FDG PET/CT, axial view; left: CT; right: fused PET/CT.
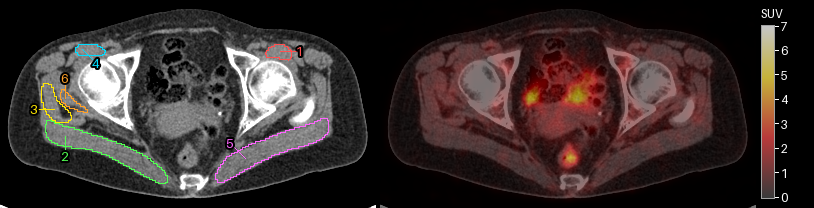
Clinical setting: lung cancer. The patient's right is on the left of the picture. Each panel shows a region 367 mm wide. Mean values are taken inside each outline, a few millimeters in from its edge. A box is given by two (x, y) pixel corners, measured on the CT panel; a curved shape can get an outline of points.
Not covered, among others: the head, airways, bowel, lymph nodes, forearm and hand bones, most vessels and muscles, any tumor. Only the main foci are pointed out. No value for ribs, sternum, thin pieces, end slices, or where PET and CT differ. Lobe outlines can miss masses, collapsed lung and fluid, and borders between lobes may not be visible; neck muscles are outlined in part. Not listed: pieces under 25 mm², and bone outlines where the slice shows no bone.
Pelvis.
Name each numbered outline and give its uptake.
1: left iliopsoas, SUVmean 0.5
2: right gluteus maximus, SUVmean 0.5
3: right gluteus medius, SUVmean 0.8
4: right iliopsoas, SUVmean 0.6
5: left gluteus maximus, SUVmean 0.5
6: right gluteus minimus
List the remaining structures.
Left femoral artery: (258, 41)-(267, 46)
Right femoral artery: (101, 41)-(111, 46)
Left femoral vein: (248, 43)-(257, 49)
Right external iliac or femoral vein: (112, 43)-(121, 49)
Left hip bone around the acetabulum: outline (226, 46) (257, 57) (258, 64) (248, 71) (249, 84) (256, 97) (275, 108) (241, 134) (238, 134) (238, 129) (246, 103) (241, 77) (230, 64); SUVmean 1.1
Right ilium, acetabulum and superior pubic ramus: (90, 49)-(140, 128); SUVmean 0.9
Coccyx or lowest sacrum: (179, 174)-(206, 188)
Left femur: (249, 60)-(298, 105) and (292, 97)-(313, 123); SUVmean 0.4
Right femur: (78, 59)-(120, 102); SUVmean 0.3
There is also increased uptake at (187, 154)-(193, 160) (peak SUV 4.9 in this picture), outside the named organs. Uptake is also increased at (189, 87)-(204, 102) and (147, 92)-(156, 102) (brightest of these: peak SUV 5.6 in this picture).